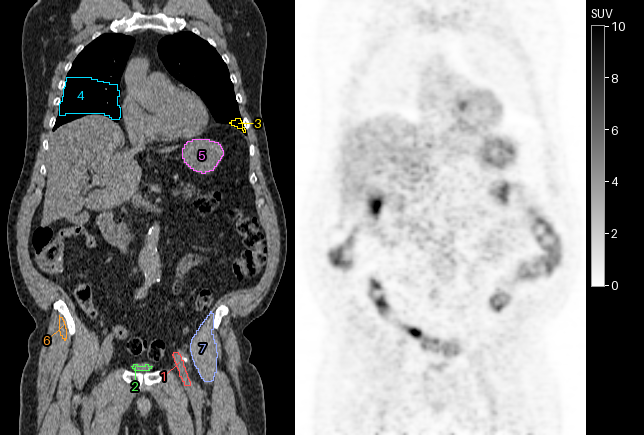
18F-FDG PET/CT, coronal reformat; left: CT; right: PET, darker meaning more uptake.
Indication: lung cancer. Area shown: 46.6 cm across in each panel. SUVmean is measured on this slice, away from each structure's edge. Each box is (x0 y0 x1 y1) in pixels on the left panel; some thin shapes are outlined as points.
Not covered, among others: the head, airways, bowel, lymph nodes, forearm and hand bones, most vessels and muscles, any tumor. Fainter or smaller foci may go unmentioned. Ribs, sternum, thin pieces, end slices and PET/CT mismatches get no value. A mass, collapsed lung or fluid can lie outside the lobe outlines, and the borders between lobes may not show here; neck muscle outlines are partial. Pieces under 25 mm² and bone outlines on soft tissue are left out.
The plane lies in the middle of the trunk.
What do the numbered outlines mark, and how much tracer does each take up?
1: left external iliac or femoral vein, SUVmean 1.3, below the liver
2: urinary bladder, SUVmean 2.6, above the liver
3: left lower lobe
4: right middle lobe, SUVmean 0.4, well below the liver
5: stomach, SUVmean 3.6, above the liver
6: right gluteus minimus
7: left iliopsoas, SUVmean 0.9
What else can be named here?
Liver: (41 114 140 226) and (160 146 174 151); SUVmean 2.2 outside the focus
Right lower lobe: (53 114 84 128)
Left upper lobe: (158 32 240 123); SUVmean 0.4, well below the liver
Right upper lobe: (67 34 133 83); SUVmean 0.5, well below the liver
Pancreas: (182 184 198 200); SUVmean 0.9, below the liver
Myocardium: outline 176,90 194,92 203,101 208,111 208,123 190,136 178,136 177,138 175,136 165,136 160,132 157,125 156,114 162,116 172,129 178,129 179,131 194,129 201,123 203,119 202,111 191,96 182,96 169,110 163,106 163,101; SUVmean 2.7, above the liver
Right atrium: (121 94 155 140); SUVmean 1.3, below the liver
Left ventricle: (157 97 202 130); SUVmean 2.1, similar to the liver
Right ventricle: (151 116 158 130)
Aorta: (124 58 156 110) and (138 221 161 280); SUVmean 1.6, below the liver
Left external iliac or femoral artery: (178 349 188 361)
Right common iliac artery: (135 279 152 299)
Right iliac artery: (102 332 113 346)
Right external iliac or femoral vein: (104 343 113 363); SUVmean 1.4, below the liver
Inferior vena cava: (124 180 137 209) and (130 139 144 149)
Portal and splenic vein: (92 174 103 185) and (173 189 180 194)
Main pulmonary artery: (149 71 175 98); SUVmean 1.7, below the liver
Right gluteus medius: (51 322 55 331)
Right iliopsoas: (73 319 101 387); SUVmean 1.1
Left pubic bone: (144 371 162 385); SUVmean 1.2
Left ilium: (214 304 228 327); SUVmean 0.9
Right ilium: outline 57,300 62,300 67,307 70,318 73,321 73,327 75,328 73,333 70,333 65,317 54,306; SUVmean 1.2
Right pubic bone: (123 369 142 387); SUVmean 1.5
Sternum: (128 11 168 29)
Right ribs: (110 21 123 31) and (92 32 99 38) and (76 45 82 51) and (65 62 70 70) and (59 81 64 89) and (54 97 58 104) and (49 116 54 126) and (43 139 46 147) and (41 165 44 171)
Left ribs: (176 19 184 29) and (193 28 198 35) and (208 39 214 46) and (222 54 228 63) and (231 75 235 83) and (236 94 241 102) and (243 118 248 128) and (250 144 253 155) and (250 172 256 181)
A focus of increased uptake lies at the edge of the liver, at (72 195 88 218); peak above SUV 10, the top of the scale.
There is also increased uptake at (34 246 55 267), (109 326 142 348), (249 246 264 273), (79 294 92 314) and (240 217 257 233) (highest among them: peak above SUV 10, the top of the scale), outside the named organs. Uptake is also increased at (201 182 213 203) (peak SUV 6.7 in this picture).